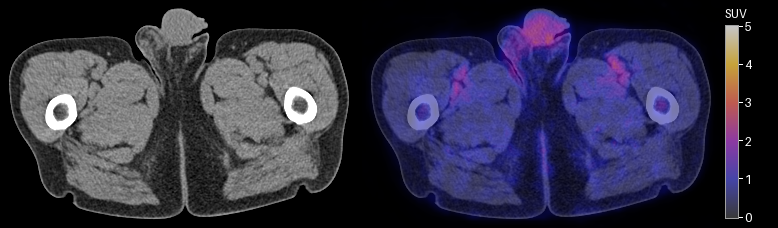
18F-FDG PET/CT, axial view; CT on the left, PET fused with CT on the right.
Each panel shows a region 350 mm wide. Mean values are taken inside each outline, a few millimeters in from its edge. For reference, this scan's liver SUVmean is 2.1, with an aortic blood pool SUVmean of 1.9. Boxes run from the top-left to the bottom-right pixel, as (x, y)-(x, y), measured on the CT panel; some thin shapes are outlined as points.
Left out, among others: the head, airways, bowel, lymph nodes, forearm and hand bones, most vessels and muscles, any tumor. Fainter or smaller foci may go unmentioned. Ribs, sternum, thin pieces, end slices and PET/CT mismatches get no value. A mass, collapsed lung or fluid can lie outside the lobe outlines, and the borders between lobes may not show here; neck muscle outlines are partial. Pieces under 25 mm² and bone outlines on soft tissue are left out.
Level of the upper thighs, below the pelvic bones.
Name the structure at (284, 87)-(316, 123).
Left femur, SUVmean 0.9.
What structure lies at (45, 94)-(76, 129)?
Right femur, SUVmean 0.9.
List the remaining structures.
Right gluteus maximus: (67, 149)-(147, 201); SUVmean 0.6
Left gluteus maximus: (228, 136)-(312, 196); SUVmean 0.7